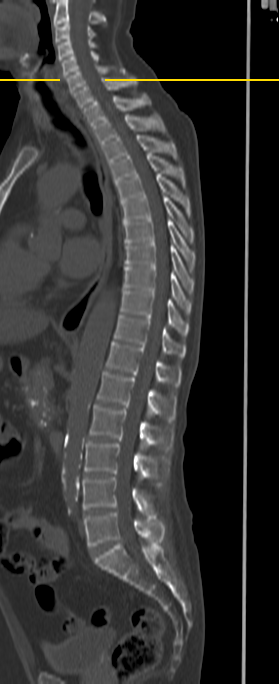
Sagittal CT along the spine; the yellow line, broken over the vertebra, marks the level of the next picture.
The line crosses the C6 vertebral body.
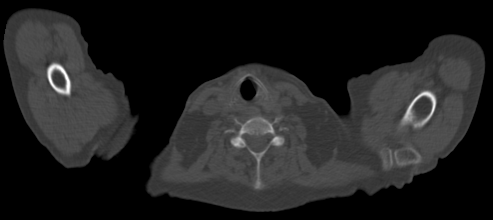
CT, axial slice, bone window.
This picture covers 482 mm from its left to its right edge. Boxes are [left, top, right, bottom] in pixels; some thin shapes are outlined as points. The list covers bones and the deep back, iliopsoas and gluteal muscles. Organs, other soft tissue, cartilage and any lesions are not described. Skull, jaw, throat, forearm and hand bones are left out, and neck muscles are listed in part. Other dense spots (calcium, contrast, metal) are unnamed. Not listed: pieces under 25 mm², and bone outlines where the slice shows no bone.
Labeled structures:
C6 vertebra: [226, 117, 280, 137] and [231, 138, 245, 146] and [271, 141, 283, 145] and [278, 127, 288, 130]
Part of C7: [249, 149, 265, 188] and [271, 137, 283, 142] and [234, 137, 242, 140]
Left clavicle: [380, 150, 392, 167]
Left humerus: [395, 89, 436, 133]
Right humerus: [47, 62, 71, 96]
Left scapula: [393, 142, 420, 165]
Left deep back muscles (part): [266, 155, 291, 179]
Right deep back muscles (part): [218, 155, 245, 176]